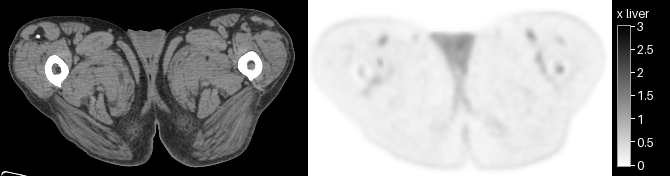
PET/CT with FDG, axial slice; left: CT; right: PET, darker meaning more uptake.
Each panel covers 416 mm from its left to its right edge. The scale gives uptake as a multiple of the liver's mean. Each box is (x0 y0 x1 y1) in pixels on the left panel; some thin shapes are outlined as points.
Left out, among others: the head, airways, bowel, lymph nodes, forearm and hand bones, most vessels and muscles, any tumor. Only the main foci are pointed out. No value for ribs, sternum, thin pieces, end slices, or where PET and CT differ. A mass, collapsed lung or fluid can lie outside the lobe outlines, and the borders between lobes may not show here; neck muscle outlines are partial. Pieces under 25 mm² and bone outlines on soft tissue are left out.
Upper thighs.
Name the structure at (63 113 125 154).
Right gluteus maximus, mean uptake 0.2 times the liver's.
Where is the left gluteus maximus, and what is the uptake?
At (199 89 252 153); mean uptake 0.2 times the liver's.
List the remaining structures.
Right femur: (45 55 68 86); mean uptake 0.3 times the liver's
Left femur: (238 51 262 80); mean uptake 0.4 times the liver's